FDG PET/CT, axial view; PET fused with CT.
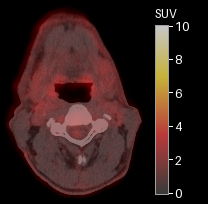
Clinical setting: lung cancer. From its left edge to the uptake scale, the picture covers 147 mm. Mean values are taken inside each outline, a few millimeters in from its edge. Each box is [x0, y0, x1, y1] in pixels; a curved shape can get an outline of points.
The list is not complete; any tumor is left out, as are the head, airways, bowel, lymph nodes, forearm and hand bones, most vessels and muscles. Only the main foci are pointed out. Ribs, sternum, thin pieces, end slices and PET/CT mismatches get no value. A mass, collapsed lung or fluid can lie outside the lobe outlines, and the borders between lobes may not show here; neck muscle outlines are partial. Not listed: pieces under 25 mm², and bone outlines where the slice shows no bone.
The slice passes through the middle of the neck.
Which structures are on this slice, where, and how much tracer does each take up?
Cervical vertebra: outline 74,105 82,105 92,122 103,119 104,115 109,116 105,120 106,128 83,145 53,134 47,125 50,119 63,125; SUVmean 1.6